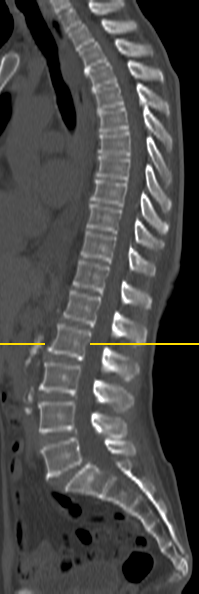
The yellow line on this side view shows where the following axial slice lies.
Level: L2.
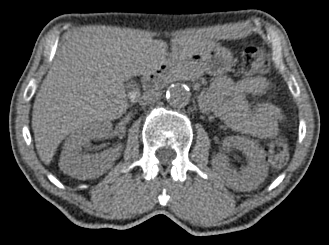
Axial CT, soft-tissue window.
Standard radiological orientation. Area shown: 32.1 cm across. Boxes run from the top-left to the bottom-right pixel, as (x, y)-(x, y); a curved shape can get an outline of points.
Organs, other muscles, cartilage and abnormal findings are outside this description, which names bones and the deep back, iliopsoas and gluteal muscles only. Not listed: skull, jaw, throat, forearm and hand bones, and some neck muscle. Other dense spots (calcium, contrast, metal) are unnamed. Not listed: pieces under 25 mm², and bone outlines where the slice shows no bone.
[{"structure": "part of L1", "location": "(159, 190)-(168, 204) and (152, 165)-(158, 176) and (171, 166)-(176, 179)"}, {"structure": "L2 vertebra", "location": "(125, 108)-(205, 179)"}, {"structure": "left 9th rib", "location": "(288, 77)-(298, 95)"}, {"structure": "left 10th rib", "location": "(299, 120)-(304, 141)"}, {"structure": "left 11th rib", "location": "(269, 174)-(284, 189)"}, {"structure": "right 9th rib", "location": "(25, 79)-(34, 99)"}, {"structure": "right 10th rib", "location": "(23, 126)-(30, 144)"}, {"structure": "right 11th rib", "location": "(48, 174)-(62, 187)"}, {"structure": "left deep back muscles", "location": "(172, 176)-(231, 221)"}, {"structure": "right deep back muscles", "location": "(92, 174)-(158, 213)"}, {"structure": "left psoas", "location": "(192, 126)-(207, 162)"}, {"structure": "right psoas", "location": "(126, 123)-(138, 158)"}]